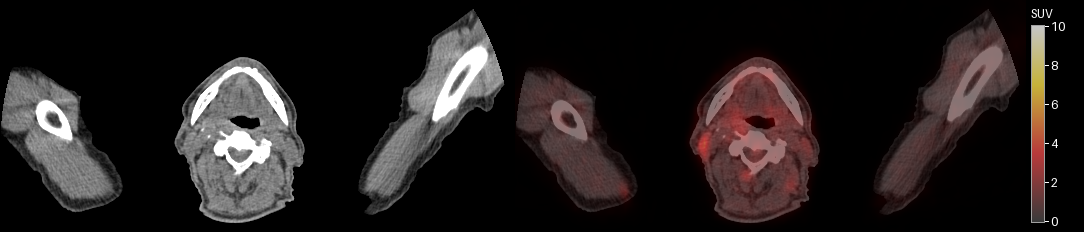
FDG PET/CT, transverse slice; left: CT; right: fused PET/CT.
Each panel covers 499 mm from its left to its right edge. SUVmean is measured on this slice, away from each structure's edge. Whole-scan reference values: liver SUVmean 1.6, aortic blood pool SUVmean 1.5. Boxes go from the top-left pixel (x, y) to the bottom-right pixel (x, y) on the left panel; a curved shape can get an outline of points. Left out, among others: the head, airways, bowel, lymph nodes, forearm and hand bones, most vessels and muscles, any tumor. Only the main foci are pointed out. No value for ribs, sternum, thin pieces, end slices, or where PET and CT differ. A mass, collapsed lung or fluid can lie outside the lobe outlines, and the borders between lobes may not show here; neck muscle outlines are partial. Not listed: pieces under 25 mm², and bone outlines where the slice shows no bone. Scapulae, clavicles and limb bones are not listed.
Level of the upper cervical spine.
Cervical vertebra (214, 131) to (270, 174): SUVmean 1.3.
Focal uptake at the level of the upper neck, far right of the midline, at (184, 135) to (193, 156): peak SUV 4.2 in this picture. There is a focus of increased uptake at the level of the upper neck, right of the midline, next to the spine (peak SUV 2.8 in this picture), at (218, 115) to (228, 134).